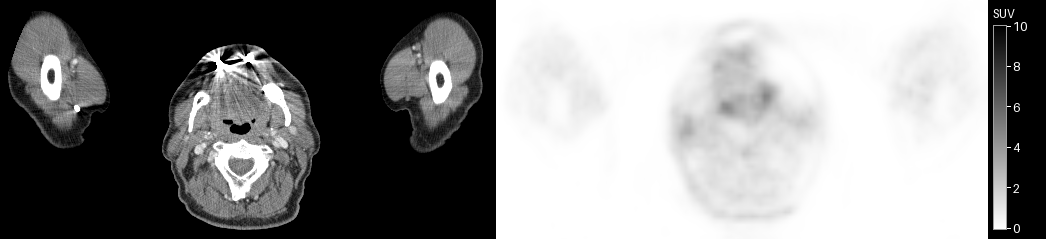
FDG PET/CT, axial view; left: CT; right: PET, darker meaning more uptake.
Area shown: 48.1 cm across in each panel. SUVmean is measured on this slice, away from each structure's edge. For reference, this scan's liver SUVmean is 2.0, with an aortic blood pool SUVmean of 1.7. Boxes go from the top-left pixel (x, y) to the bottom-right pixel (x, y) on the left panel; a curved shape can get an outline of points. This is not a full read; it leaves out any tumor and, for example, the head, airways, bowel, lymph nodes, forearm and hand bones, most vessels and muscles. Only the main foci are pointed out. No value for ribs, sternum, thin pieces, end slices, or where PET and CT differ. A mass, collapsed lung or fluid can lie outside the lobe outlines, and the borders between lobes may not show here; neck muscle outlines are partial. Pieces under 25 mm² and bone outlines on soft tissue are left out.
Level of the upper cervical spine.
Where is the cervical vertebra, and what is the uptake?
At (214, 139) to (271, 200); SUVmean 1.3.
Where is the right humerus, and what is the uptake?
At (41, 54) to (61, 99); SUVmean 0.7.
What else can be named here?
Left humerus: (429, 60) to (451, 103); SUVmean 0.7
An area of increased uptake lies at the level of the upper neck, near the midline, in front of the spine, covering (221, 83) to (279, 116); peak SUV 4.7 in this picture. A focus of increased uptake lies at the level of the upper neck, far right of the midline, at (185, 121) to (196, 136); peak SUV 3.1 in this picture. A focus of increased uptake lies at the level of the upper neck, over 4 cm in front of the spine, near the midline, at (240, 52) to (250, 62); peak SUV 3.0 in this picture. There is a focus of increased uptake at the level of the upper neck, over 4 cm in front of the spine (peak SUV 2.9 in this picture), at (220, 64) to (226, 68).